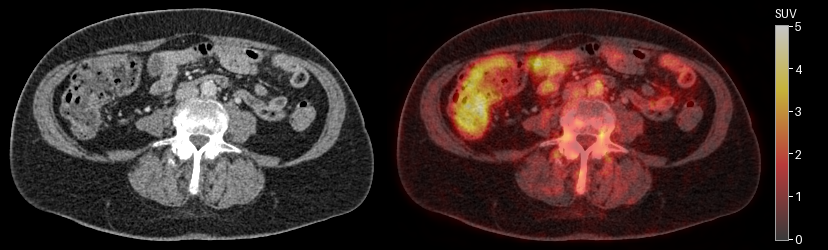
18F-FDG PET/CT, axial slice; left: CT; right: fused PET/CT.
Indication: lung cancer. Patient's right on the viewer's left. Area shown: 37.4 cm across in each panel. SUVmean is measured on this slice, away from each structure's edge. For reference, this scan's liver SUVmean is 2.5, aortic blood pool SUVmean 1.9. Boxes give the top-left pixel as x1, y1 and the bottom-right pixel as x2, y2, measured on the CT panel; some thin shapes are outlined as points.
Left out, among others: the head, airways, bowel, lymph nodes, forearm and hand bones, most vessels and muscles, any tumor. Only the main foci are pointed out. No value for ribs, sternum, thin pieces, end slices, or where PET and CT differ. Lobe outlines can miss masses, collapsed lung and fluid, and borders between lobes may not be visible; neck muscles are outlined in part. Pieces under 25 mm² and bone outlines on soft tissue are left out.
The slice passes through the abdomen.
| Structure | Location | Uptake |
|---|---|---|
| aorta | x1=202 y1=81 x2=215 y2=94 | - |
| IVC | x1=176 y1=84 x2=198 y2=99 | - |
| left paraspinal muscles | x1=202 y1=157 x2=261 y2=207 | mean SUV 1.0 |
| right paraspinal muscles | x1=131 y1=154 x2=189 y2=203 | mean SUV 1.0 |
| left psoas muscle | x1=228 y1=104 x2=255 y2=142 | mean SUV 1.1 |
| right psoas muscle | x1=139 y1=107 x2=170 y2=134 | mean SUV 1.3 |
| vertebrae (parts of two levels) | outline 183,109 189,109 194,115 224,114 222,140 239,149 214,154 208,148 202,152 196,193 190,191 194,170 194,152 190,147 176,153 169,143 153,145 176,136 174,118 and x1=180 y1=149 x2=190 y2=157 and x1=206 y1=151 x2=212 y2=157 | mean SUV 2.1 |
Further areas of uptake in the abdomen or pelvis: x1=86 y1=97 x2=96 y2=116 and x1=78 y1=104 x2=84 y2=108; brightest of these: SUV up to 4.6 here.